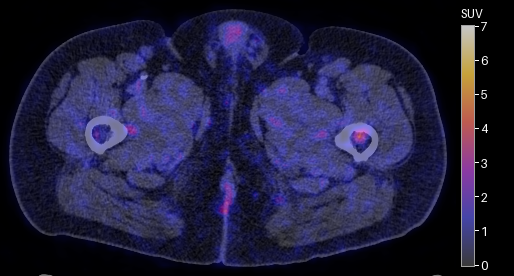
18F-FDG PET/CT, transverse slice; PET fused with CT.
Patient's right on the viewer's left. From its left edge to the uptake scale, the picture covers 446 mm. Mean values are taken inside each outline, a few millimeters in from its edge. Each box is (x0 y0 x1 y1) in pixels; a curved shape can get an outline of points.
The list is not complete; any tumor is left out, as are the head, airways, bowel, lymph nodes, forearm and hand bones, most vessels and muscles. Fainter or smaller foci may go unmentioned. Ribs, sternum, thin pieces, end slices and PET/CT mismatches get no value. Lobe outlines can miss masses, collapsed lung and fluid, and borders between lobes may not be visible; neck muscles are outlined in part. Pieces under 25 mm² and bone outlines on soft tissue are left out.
Upper thighs.
On this slice:
- Left gluteus maximus: (271 176 389 241); SUVmean 0.6
- Right gluteus maximus: (62 168 177 235); SUVmean 0.6
- Left femur: (334 122 377 161); SUVmean 1.4
- Right femur: (85 116 127 153); SUVmean 1.0